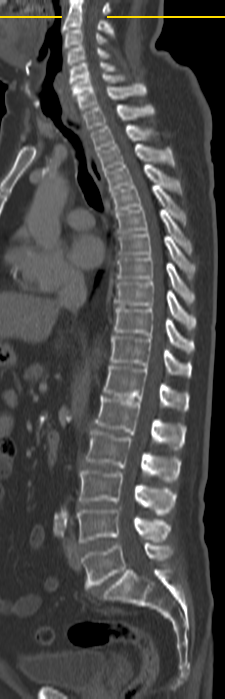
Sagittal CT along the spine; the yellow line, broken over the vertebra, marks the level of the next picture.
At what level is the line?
The line runs through the body of C2.
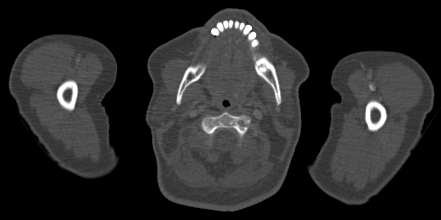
CT, axial slice, bone window.
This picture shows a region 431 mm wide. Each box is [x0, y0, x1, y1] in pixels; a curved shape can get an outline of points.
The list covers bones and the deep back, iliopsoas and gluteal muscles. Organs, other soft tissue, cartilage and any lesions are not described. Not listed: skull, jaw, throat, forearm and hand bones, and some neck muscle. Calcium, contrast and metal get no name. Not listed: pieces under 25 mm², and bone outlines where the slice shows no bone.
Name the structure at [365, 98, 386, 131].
Left humerus.
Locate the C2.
At [202, 113, 249, 135].
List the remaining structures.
Right humerus: [57, 79, 77, 110]